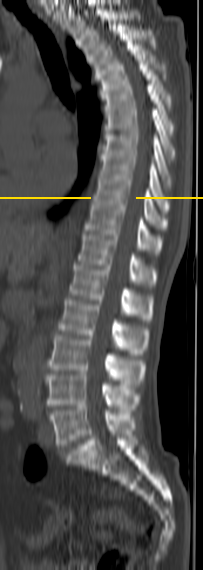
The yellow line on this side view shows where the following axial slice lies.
The slice is at T10.
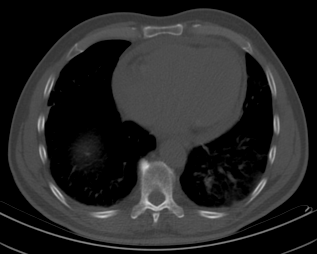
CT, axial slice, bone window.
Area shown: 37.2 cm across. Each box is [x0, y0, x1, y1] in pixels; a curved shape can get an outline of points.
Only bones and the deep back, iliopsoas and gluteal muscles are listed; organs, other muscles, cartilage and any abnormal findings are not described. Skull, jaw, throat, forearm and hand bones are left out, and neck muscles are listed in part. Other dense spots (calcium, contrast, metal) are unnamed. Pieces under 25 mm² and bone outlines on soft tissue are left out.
[{"structure": "part of T9", "location": "[153, 213, 158, 221]"}, {"structure": "T10 vertebra", "location": "[131, 162, 183, 218]"}, {"structure": "left 5th rib", "location": "[243, 44, 252, 53]"}, {"structure": "left 6th rib", "location": "[267, 70, 276, 96]"}, {"structure": "left 7th rib", "location": "[274, 116, 278, 135]"}, {"structure": "left 8th rib", "location": "[269, 147, 275, 163]"}, {"structure": "left 9th rib", "location": "[246, 179, 265, 204]"}, {"structure": "left 10th rib", "location": "[196, 211, 223, 218]"}, {"structure": "right 5th rib", "location": "[67, 45, 80, 58]"}, {"structure": "right 6th rib", "location": "[43, 76, 53, 97]"}, {"structure": "right 7th rib", "location": "[37, 116, 43, 132]"}, {"structure": "right 8th rib", "location": "[39, 146, 45, 163]"}, {"structure": "right 9th rib", "location": "[50, 184, 69, 207]"}, {"structure": "right 10th rib", "location": "[93, 210, 119, 217]"}, {"structure": "sternum", "location": "[143, 24, 182, 37]"}, {"structure": "left deep back muscles", "location": "[160, 213, 205, 232]"}, {"structure": "right deep back muscles", "location": "[108, 214, 150, 230]"}]